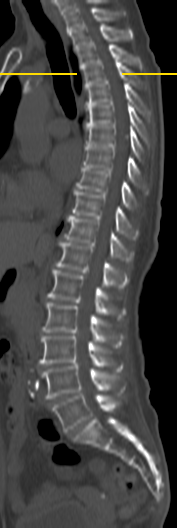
Sagittal CT along the spine; the yellow line, broken over the vertebra, marks the level of the next picture.
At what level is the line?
The line runs through the body of T4.
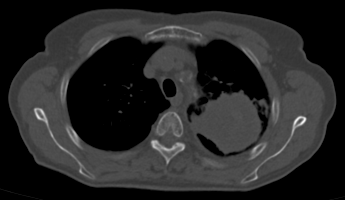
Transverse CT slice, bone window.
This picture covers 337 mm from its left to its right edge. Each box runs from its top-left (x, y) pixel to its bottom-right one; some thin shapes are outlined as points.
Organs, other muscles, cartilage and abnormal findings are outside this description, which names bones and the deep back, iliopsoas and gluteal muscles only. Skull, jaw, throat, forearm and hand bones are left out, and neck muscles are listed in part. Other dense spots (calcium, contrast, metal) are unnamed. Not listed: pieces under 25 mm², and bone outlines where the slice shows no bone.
| Structure | Location |
|---|---|
| T4 | (156, 112) to (182, 136) and (152, 141) to (185, 162) |
| left rib 2 | (241, 48) to (260, 68) |
| left rib 3 | (272, 100) to (279, 124) |
| left rib 4 | (249, 143) to (266, 159) |
| right rib 2 | (87, 38) to (109, 56) |
| right rib 3 | (61, 77) to (68, 104) |
| right rib 4 | (66, 126) to (82, 148) |
| sternum | (146, 26) to (199, 40) |
| left scapula | outline (300, 115) (306, 119) (294, 130) (284, 148) (259, 166) (255, 179) (242, 182) (258, 165) (283, 146) (290, 135) (294, 119) |
| right scapula | outline (35, 108) (41, 108) (45, 112) (55, 139) (94, 176) (93, 178) (81, 173) (77, 161) (56, 144) (46, 124) (36, 117) |
| left paraspinal muscles | (172, 154) to (200, 174) |
| right paraspinal muscles | (133, 152) to (163, 171) |